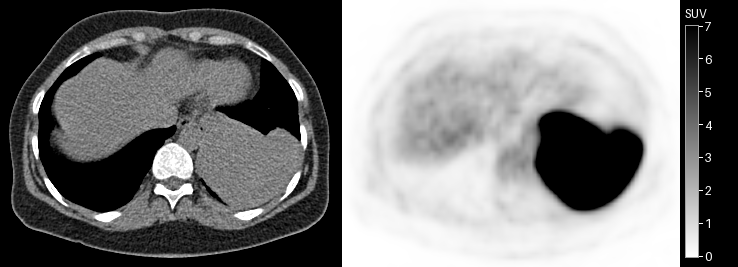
18F-FDG PET/CT, axial view; CT on the left, PET in inverted gray scale on the right.
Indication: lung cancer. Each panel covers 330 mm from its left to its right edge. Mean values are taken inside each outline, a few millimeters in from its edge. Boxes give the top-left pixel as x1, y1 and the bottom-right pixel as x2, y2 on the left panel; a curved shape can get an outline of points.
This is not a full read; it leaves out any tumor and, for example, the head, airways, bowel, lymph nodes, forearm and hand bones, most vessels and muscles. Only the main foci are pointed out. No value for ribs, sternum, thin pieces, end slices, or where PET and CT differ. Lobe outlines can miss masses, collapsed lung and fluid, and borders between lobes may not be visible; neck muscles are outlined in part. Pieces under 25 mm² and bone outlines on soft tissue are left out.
Lower chest and upper abdomen.
Liver x1=54 y1=49 x2=187 y2=157: SUVmean about 2.3. The left lower lobe is at x1=223 y1=88 x2=299 y2=141 and x1=272 y1=168 x2=293 y2=196 and x1=205 y1=184 x2=222 y2=201, SUVmean about 0.9. Right lower lobe, outline 57,80 60,84 51,98 53,125 48,145 68,165 96,165 113,157 146,132 174,126 173,133 154,151 150,167 130,199 119,207 100,211 71,201 58,191 44,168 38,150 38,112 44,95, SUVmean about 0.6. Right middle lobe at outline 94,54 99,54 99,56 94,57 76,73 66,77 63,81 58,79 69,66 81,58. Left upper lobe at x1=262 y1=62 x2=291 y2=91. Myocardium: x1=211 y1=58 x2=253 y2=107. Left ventricle at x1=228 y1=66 x2=244 y2=88. The right ventricle is at x1=194 y1=58 x2=224 y2=88, SUVmean about 1.6. Aorta: x1=178 y1=126 x2=204 y2=150. The inferior vena cava is at x1=143 y1=106 x2=177 y2=128, SUVmean about 1.9. Left deep back muscles, x1=177 y1=198 x2=227 y2=225, SUVmean about 1.0. The right deep back muscles are at x1=121 y1=198 x2=168 y2=227, SUVmean about 0.8. The vertebra is at x1=152 y1=143 x2=191 y2=179 and outline 189,186 191,193 181,194 173,207 164,194 155,193 154,191 155,188 177,191, SUVmean about 2.4. The right ribs are at x1=66 y1=52 x2=85 y2=65 and x1=34 y1=92 x2=43 y2=113 and x1=32 y1=137 x2=37 y2=159 and x1=46 y1=180 x2=67 y2=205 and x1=95 y1=212 x2=120 y2=221. The left ribs are at x1=249 y1=44 x2=270 y2=61 and x1=289 y1=80 x2=302 y2=101 and x1=300 y1=126 x2=305 y2=148 and x1=280 y1=174 x2=299 y2=201 and x1=235 y1=209 x2=261 y2=219.
An area of increased uptake lies in the chest, left of the midline, next to the left lower lobe, covering x1=191 y1=115 x2=301 y2=211; peak over SUV 7, where the scale ends.